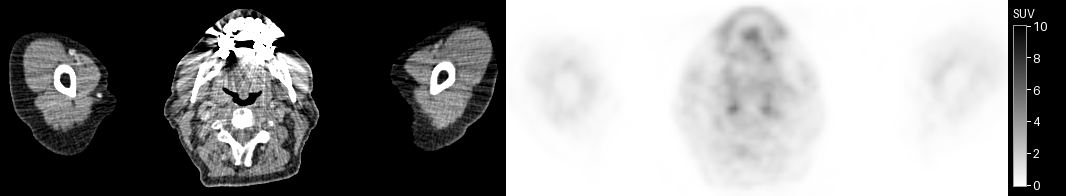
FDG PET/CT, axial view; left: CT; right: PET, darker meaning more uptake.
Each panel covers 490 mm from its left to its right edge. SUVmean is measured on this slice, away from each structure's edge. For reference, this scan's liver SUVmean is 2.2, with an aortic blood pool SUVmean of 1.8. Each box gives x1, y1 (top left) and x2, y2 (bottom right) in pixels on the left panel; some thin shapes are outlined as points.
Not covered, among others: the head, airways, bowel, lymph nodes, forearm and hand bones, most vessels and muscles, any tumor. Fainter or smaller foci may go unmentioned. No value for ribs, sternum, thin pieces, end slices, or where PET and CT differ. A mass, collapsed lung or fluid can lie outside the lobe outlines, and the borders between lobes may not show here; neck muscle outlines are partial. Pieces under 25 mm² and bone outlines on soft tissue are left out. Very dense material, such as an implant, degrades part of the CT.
Level of the upper cervical spine.
Anatomy and uptake:
Left humerus: x1=430 y1=61 x2=454 y2=94; SUVmean 0.8
Right humerus: x1=54 y1=64 x2=75 y2=97; SUVmean 0.7
Cervical vertebrae (parts of two levels): x1=231 y1=109 x2=252 y2=128 and x1=211 y1=121 x2=220 y2=128 and outline 221,130 229,133 241,146 259,133 266,141 258,141 253,146 249,165 244,163 246,151 241,155 240,163 234,163 236,158 233,147 227,141 219,140 and x1=261 y1=132 x2=269 y2=140
A focus of increased uptake lies at the level of the upper neck, right of the midline, next to the spine, at x1=220 y1=78 x2=234 y2=115; peak SUV 5.3 in this picture. There is a focus of increased uptake at the level of the upper neck, over 4 cm in front of the spine, near the midline (peak SUV 5.0 in this picture), at x1=235 y1=27 x2=266 y2=62. Focal uptake at the level of the upper neck, left of the midline, in front of the spine, at x1=252 y1=81 x2=270 y2=115: peak SUV 4.5 in this picture. Focal uptake at the level of the upper neck, over 4 cm in front of the spine, at x1=216 y1=22 x2=225 y2=36: peak SUV 3.4 in this picture. There is a focus of increased uptake at the level of the upper neck, over 4 cm in front of the spine (peak SUV 3.3 in this picture), at x1=271 y1=28 x2=276 y2=34.